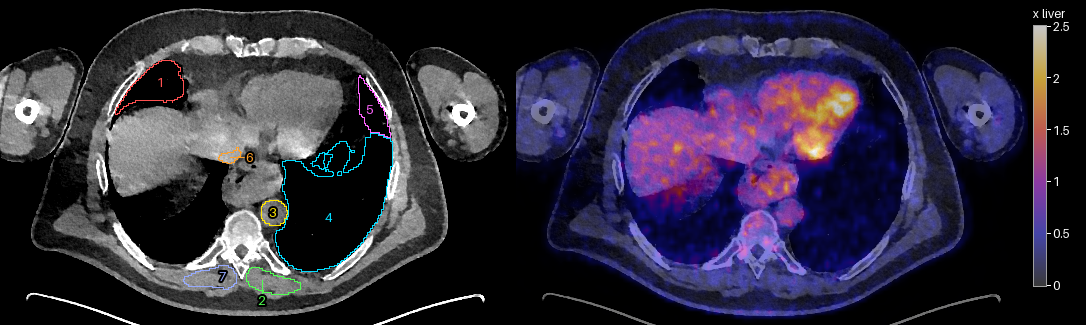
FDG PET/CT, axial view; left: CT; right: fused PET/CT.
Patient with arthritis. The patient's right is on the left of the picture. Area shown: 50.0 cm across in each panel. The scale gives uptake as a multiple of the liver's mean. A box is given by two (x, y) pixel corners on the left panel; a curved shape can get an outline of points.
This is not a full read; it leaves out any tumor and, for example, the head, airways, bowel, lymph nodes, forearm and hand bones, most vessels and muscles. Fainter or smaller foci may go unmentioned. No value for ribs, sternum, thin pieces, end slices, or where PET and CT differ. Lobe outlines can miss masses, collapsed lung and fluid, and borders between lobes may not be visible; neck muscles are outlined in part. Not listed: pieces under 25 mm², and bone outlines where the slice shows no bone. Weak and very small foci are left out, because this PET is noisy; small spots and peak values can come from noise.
Level of the lung bases and upper abdomen.
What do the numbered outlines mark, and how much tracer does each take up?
1: right middle lobe, mean uptake 0.2 times the liver's
2: left deep back muscles, mean uptake 0.4 times the liver's
3: aorta, mean uptake 0.9 times the liver's
4: left lower lobe, mean uptake 0.2 times the liver's
5: left upper lobe, mean uptake 0.2 times the liver's
6: inferior vena cava
7: right deep back muscles, mean uptake 0.4 times the liver's
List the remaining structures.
Liver: (107, 87)-(241, 194); here 1.0 times the whole liver's mean
Right lower lobe: (107, 166)-(226, 263); mean uptake 0.3 times the liver's
Myocardium: (275, 81)-(340, 158); mean uptake 2.0 times the liver's
Right ventricle: (240, 71)-(319, 130); mean uptake 1.2 times the liver's
Left humerus: (453, 103)-(475, 125); mean uptake 0.2 times the liver's
Right humerus: (14, 98)-(39, 123); mean uptake 0.2 times the liver's
Sternum: (238, 44)-(263, 55)
Vertebrae (parts of two levels): (221, 210)-(268, 269) and (213, 259)-(218, 268) and (235, 266)-(246, 278); mean uptake 0.8 times the liver's
Right ribs: outline (134, 73) (136, 73) (136, 78) (123, 93) (113, 115) (109, 118) (107, 113) (112, 99) (124, 81) and (97, 154)-(108, 192) and outline (114, 224) (120, 225) (123, 232) (139, 248) (145, 260) (154, 269) (141, 263) (127, 250) (118, 238) and outline (218, 238) (223, 241) (224, 248) (208, 266) (184, 269) (203, 256)
Left ribs: outline (369, 74) (379, 85) (387, 99) (391, 111) (390, 118) (388, 118) (388, 114) (366, 80) and (386, 161)-(397, 198) and outline (371, 236) (370, 244) (364, 254) (351, 266) (336, 277) (323, 278) (330, 275) (341, 262) (353, 255) and outline (263, 241) (290, 271) (289, 274) (278, 272) (270, 266) (259, 251) (259, 246)